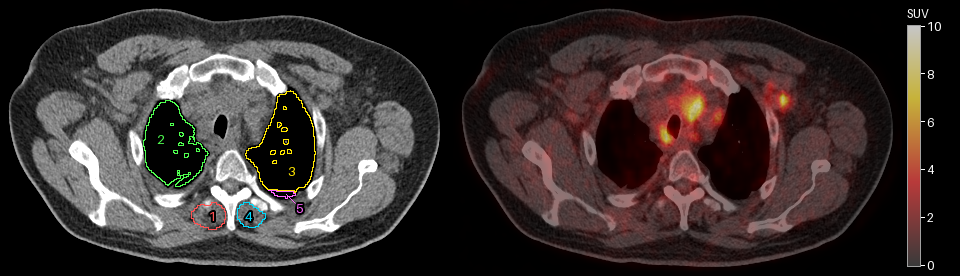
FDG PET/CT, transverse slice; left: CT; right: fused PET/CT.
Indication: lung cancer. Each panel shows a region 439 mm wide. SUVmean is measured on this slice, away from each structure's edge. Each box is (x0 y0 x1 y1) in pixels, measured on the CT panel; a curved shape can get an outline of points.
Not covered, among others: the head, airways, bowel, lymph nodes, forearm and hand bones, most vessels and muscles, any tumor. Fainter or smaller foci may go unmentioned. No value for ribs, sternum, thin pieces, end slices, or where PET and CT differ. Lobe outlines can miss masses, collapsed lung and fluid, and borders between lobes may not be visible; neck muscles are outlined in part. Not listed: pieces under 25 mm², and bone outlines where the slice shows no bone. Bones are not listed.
The slice passes through the chest.
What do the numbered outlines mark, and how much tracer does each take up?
1: right deep back muscles, SUVmean 0.8
2: right upper lobe, SUVmean 0.5
3: left upper lobe, SUVmean 0.5
4: left deep back muscles, SUVmean 0.7
5: left lower lobe
An area of increased uptake lies in the chest, near the midline, covering (214 80 254 141); peak SUV 9.2 in this picture. Focal uptake in the chest, right of the midline, at (202 120 222 148): peak SUV 8.8 in this picture. A focus of increased uptake lies in the chest, left of the midline, at (322 90 339 112); peak SUV 8.5 in this picture. There is a focus of increased uptake in the chest, left of the midline, next to the left upper lobe (peak SUV 5.1 in this picture), at (258 108 270 125). Focal uptake in the chest, left of the midline, at (311 82 320 106): peak SUV 3.7 in this picture.